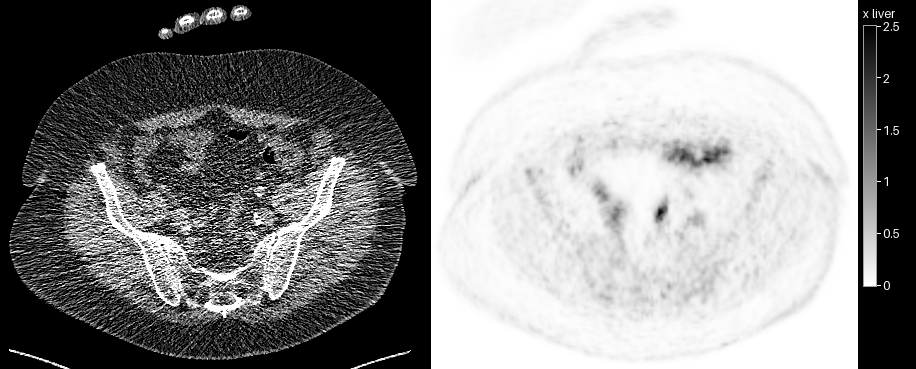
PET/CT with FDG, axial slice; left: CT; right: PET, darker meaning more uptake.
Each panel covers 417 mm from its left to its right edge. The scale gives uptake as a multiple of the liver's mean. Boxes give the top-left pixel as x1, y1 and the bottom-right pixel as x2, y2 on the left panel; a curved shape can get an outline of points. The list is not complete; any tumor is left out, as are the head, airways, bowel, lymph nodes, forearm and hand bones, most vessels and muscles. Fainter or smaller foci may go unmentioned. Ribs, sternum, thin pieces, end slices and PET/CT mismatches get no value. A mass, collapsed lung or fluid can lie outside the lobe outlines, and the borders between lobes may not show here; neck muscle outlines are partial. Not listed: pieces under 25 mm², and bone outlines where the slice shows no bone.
The slice passes through the pelvis.
Left iliac artery: x1=256 y1=186 x2=264 y2=196. The right iliac artery is at x1=173 y1=209 x2=185 y2=216. Left iliac vein at x1=260 y1=209 x2=275 y2=225. The right iliac vein is at x1=174 y1=217 x2=187 y2=228. The left deep back muscles are at x1=242 y1=308 x2=253 y2=316. Right deep back muscles at x1=191 y1=307 x2=215 y2=319. The left gluteus maximus is at outline 350,251 359,251 361,256 347,275 298,309 271,315 271,310 284,302 310,274, mean uptake 0.2 times the liver's. Right gluteus maximus, outline 89,262 107,266 178,318 157,315 137,306 95,278 86,267, mean uptake 0.2 times the liver's. Left gluteus medius, outline 365,179 372,185 375,209 369,235 325,256 309,269 300,269 303,257 322,233 347,216 351,194, mean uptake 0.2 times the liver's. The right gluteus medius is at outline 74,193 81,196 91,222 106,239 141,259 145,268 142,278 132,278 104,259 86,258 69,244 63,217 66,197, mean uptake 0.2 times the liver's. The left gluteus minimus is at x1=316 y1=168 x2=359 y2=230, mean uptake 0.2 times the liver's. The right gluteus minimus is at outline 86,182 93,183 105,216 130,242 128,244 95,227 86,210 83,195, mean uptake 0.2 times the liver's. Left iliopsoas x1=271 y1=160 x2=330 y2=222: mean uptake 0.1 times the liver's. Right iliopsoas x1=114 y1=179 x2=167 y2=228: mean uptake 0.1 times the liver's. Left ilium outline 334,157 346,161 335,179 329,211 301,237 289,283 277,298 271,299 265,287 265,274 274,244 273,236 280,228 301,220 308,213: mean uptake 0.4 times the liver's. The right ilium is at outline 99,163 105,167 123,214 140,230 163,239 162,249 178,279 179,301 176,305 170,305 157,293 139,245 109,220 104,196 90,170, mean uptake 0.4 times the liver's. Sacrum x1=163 y1=236 x2=273 y2=316: mean uptake 0.3 times the liver's.